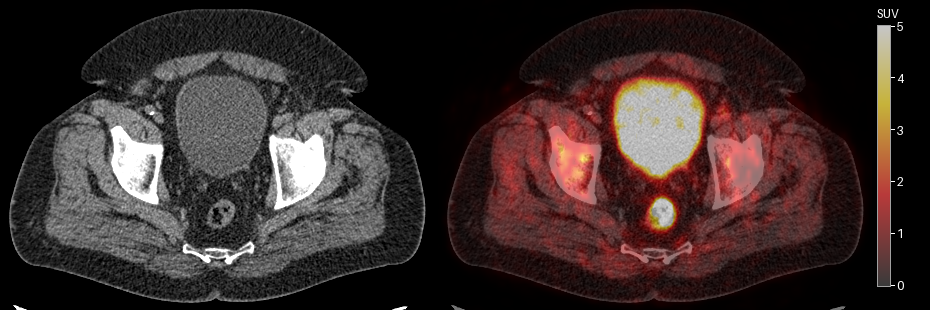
FDG PET/CT, axial slice; left: CT; right: fused PET/CT.
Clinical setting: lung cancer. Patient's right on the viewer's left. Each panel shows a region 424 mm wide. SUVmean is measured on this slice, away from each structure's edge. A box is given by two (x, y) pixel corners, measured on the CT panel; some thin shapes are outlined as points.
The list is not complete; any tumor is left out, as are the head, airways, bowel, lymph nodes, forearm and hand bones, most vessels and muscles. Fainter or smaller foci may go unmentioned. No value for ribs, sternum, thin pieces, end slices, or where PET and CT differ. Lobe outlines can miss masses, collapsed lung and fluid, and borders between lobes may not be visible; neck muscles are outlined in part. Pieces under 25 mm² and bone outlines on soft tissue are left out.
Pelvic level.
| Structure | Location | Uptake |
|---|---|---|
| urinary bladder | (177, 79)-(263, 174) | peak above SUV 5, the top of the scale |
| left external iliac or femoral artery | (283, 112)-(292, 121) | - |
| right external iliac or femoral artery | (144, 105)-(154, 115) | - |
| left external iliac or femoral vein | (272, 116)-(283, 127) | - |
| right external iliac or femoral vein | (153, 112)-(163, 124) | - |
| left gluteus maximus | (238, 211)-(382, 273) | SUVmean 0.5 |
| right gluteus maximus | (49, 200)-(188, 276) | SUVmean 0.7 |
| left gluteus medius | (326, 146)-(382, 215) | SUVmean 0.7 |
| right gluteus medius | (53, 132)-(100, 210) | SUVmean 1.1 |
| left gluteus minimus | outline (341, 139) (348, 139) (351, 143) (345, 175) (326, 198) (307, 205) (326, 179) | SUVmean 0.7 |
| right gluteus minimus | outline (92, 132) (97, 132) (100, 137) (103, 158) (115, 181) (125, 191) (125, 198) (107, 193) (90, 168) (87, 143) | SUVmean 1.1 |
| left iliopsoas | (281, 112)-(337, 138) | SUVmean 1.0 |
| right iliopsoas | (106, 106)-(155, 142) | SUVmean 1.2 |
| left ilium and acetabulum | (269, 134)-(325, 208) | SUVmean 1.2 |
| right ilium and acetabulum | (112, 126)-(163, 204) | SUVmean 1.9 |
| sacrum | (183, 242)-(254, 262) | SUVmean 0.6 |
There is increased uptake at (213, 198)-(235, 226) (peak above SUV 5, the top of the scale).